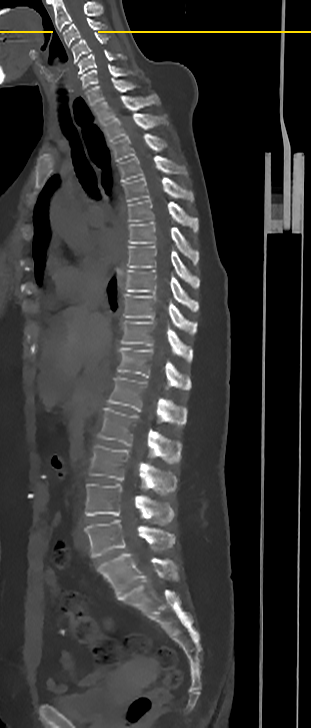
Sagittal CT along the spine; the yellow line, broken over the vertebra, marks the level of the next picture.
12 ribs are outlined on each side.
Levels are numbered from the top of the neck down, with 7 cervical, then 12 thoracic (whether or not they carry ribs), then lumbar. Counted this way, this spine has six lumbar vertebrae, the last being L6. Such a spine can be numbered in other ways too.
The line runs through the body of C3.
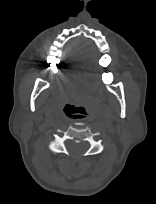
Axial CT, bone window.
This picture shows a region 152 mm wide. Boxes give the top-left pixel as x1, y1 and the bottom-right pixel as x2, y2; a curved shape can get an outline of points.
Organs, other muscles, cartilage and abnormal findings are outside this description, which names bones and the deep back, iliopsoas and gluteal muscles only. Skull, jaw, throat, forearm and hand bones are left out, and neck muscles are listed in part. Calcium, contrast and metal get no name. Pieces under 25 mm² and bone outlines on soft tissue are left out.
[{"structure": "C3", "location": "x1=64 y1=126 x2=104 y2=156 and x1=52 y1=146 x2=64 y2=154 and x1=50 y1=131 x2=58 y2=138"}, {"structure": "part of C4", "location": "x1=49 y1=142 x2=57 y2=153"}]